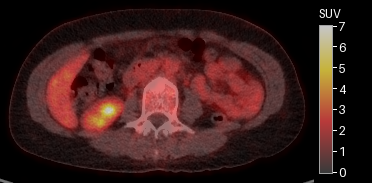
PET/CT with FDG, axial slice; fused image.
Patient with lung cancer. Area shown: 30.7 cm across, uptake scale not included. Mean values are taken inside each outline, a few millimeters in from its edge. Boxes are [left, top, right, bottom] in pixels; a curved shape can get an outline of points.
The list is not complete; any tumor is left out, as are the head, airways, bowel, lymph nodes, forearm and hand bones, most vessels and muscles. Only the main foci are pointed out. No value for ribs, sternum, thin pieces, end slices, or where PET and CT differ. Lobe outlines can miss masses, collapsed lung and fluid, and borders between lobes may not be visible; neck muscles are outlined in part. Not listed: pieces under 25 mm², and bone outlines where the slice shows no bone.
Abdomen.
On this slice:
Right kidney: [81, 98, 120, 127]; SUVmean about 4.0
Liver: [47, 53, 88, 127]; SUVmean about 2.5
Aorta: [162, 56, 180, 74]; SUVmean about 2.0
Left deep back muscles: [161, 134, 219, 158]; SUVmean about 0.7
Right deep back muscles: [95, 132, 153, 159]; SUVmean about 0.8
Left psoas: [181, 90, 200, 121]; SUVmean about 0.7
Right psoas: [121, 92, 136, 119]; SUVmean about 0.8
Vertebra: [125, 79, 192, 133]; SUVmean about 2.0
On PET there is increased uptake at [94, 104, 115, 125], in or next to the right kidney (peak over SUV 7, where the scale ends).